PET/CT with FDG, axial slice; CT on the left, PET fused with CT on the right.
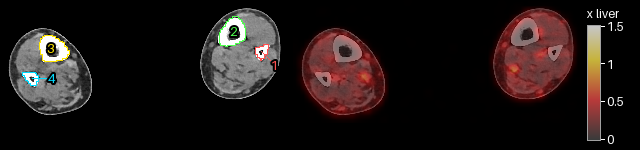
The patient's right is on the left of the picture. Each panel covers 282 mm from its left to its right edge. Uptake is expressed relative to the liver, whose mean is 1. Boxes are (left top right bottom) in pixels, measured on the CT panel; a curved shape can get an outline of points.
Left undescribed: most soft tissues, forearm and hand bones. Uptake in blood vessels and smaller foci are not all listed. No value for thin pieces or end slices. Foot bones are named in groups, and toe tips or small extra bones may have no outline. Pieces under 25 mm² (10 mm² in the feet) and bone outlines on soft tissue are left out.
Lower legs.
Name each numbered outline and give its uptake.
1: left fibula
2: left tibia, about 0.1 x liver
3: right tibia, about 0.1 x liver
4: right fibula